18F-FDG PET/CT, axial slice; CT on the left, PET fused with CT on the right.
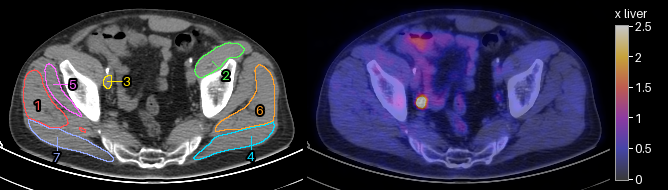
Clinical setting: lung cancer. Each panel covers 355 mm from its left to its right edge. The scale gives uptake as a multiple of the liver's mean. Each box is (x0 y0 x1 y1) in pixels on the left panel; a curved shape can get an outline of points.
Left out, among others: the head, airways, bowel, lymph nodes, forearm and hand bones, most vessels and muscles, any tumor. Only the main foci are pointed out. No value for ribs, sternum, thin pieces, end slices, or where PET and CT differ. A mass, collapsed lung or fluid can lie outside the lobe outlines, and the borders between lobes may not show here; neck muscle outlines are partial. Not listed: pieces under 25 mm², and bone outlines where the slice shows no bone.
Pelvis.
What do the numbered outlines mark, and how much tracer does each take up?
1: right gluteus medius, mean uptake 0.5 times the liver's
2: left iliopsoas, mean uptake 0.4 times the liver's
3: right iliac vein
4: left gluteus maximus, mean uptake 0.3 times the liver's
5: right gluteus minimus, mean uptake 0.5 times the liver's
6: left gluteus medius, mean uptake 0.3 times the liver's
7: right gluteus maximus, mean uptake 0.4 times the liver's
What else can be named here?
Left iliac artery: (185 59 192 66)
Right external iliac artery: (105 67 111 74)
Left iliac vein: (185 68 194 83)
Left gluteus minimus: outline 245,61 252,64 248,92 231,111 224,112 234,94; mean uptake 0.3 times the liver's
Right iliopsoas: (53 47 102 83); mean uptake 0.6 times the liver's
Left ilium: (201 59 235 116) and (189 137 200 151); mean uptake 0.4 times the liver's
Right ilium: (60 61 99 121) and (102 138 111 145); mean uptake 0.6 times the liver's
Sacrum: (113 142 190 167); mean uptake 0.4 times the liver's
Further areas of uptake in the abdomen or pelvis: (110 96 118 106); peak above 2.5 times the liver's mean, the top of the scale.